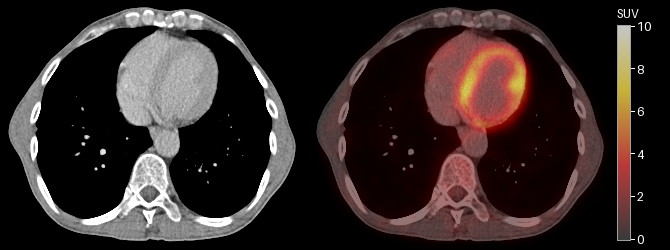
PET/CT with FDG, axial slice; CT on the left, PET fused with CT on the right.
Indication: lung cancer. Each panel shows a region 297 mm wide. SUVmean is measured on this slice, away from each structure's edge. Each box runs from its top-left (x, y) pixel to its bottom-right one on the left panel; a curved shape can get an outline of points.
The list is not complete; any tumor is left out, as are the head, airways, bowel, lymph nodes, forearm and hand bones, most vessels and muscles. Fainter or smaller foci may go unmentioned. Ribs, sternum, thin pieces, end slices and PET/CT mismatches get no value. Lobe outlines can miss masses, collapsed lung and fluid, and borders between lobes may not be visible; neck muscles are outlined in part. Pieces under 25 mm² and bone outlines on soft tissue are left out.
Thoracic level.
Outlined structures:
- Lower lobe of the left lung: (170, 80) to (271, 216); mean SUV 0.5
- Lower lobe of the right lung: (38, 66) to (150, 217); mean SUV 0.4
- Middle lobe of the right lung: outline (147, 26) (155, 28) (136, 39) (121, 57) (114, 88) (89, 68) (78, 65) (59, 67) (74, 49) (107, 32); mean SUV 0.3
- Upper lobe of the left lung: outline (190, 31) (212, 32) (229, 41) (251, 66) (257, 79) (244, 79) (219, 93) (222, 68) (218, 54); mean SUV 0.3
- Heart muscle: outline (191, 41) (206, 43) (217, 54) (221, 81) (212, 108) (197, 121) (184, 122) (178, 119) (178, 115) (192, 114) (210, 96) (215, 76) (210, 55) (201, 48) (193, 48) (181, 58) (161, 94) (161, 105) (156, 101) (155, 83) (170, 55); mean SUV 5.4
- Left atrium: (164, 108) to (172, 114)
- Right atrium: (115, 74) to (152, 121); mean SUV 1.5
- Left ventricle: (162, 49) to (214, 116); mean SUV 2.6
- Right ventricle: (121, 32) to (192, 90); mean SUV 2.0
- Aorta: (155, 131) to (180, 156); mean SUV 1.4
- IVC: (122, 111) to (150, 125)
- Left paraspinal muscles: (153, 212) to (198, 236); mean SUV 0.9
- Right paraspinal muscles: (111, 211) to (144, 233); mean SUV 0.8
- Sternum: (148, 12) to (171, 26)
- Vertebrae (parts of two levels): (121, 154) to (180, 221) and (144, 211) to (154, 222); mean SUV 1.9
- Right ribs: (42, 58) to (60, 82) and (31, 102) to (40, 121) and (31, 135) to (37, 157) and (38, 175) to (55, 210) and outline (128, 188) (130, 190) (129, 197) (112, 218) (97, 224) (84, 224) (82, 222) (85, 218) (98, 217) (115, 209) (124, 199)
- Left ribs: (253, 66) to (266, 87) and (267, 98) to (277, 116) and (270, 132) to (275, 153) and (253, 169) to (269, 204) and (196, 217) to (232, 225)